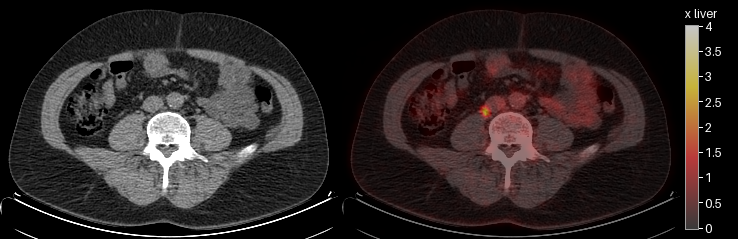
PET/CT with FDG, axial view; CT on the left, PET fused with CT on the right.
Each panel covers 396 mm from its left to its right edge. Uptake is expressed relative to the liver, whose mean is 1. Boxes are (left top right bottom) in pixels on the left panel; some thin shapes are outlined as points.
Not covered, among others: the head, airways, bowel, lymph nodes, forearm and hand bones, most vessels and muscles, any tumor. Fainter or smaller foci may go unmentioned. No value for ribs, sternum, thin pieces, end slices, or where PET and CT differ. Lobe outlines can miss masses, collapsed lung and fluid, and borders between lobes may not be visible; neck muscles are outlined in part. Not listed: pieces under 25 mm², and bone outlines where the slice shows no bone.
Lower abdomen, at the iliac crests.
[{"structure": "aorta", "location": "(167 92 183 107)", "uptake": "mean uptake 0.7 times the liver's"}, {"structure": "inferior vena cava", "location": "(143 96 162 110)", "uptake": "mean uptake 0.7 times the liver's"}, {"structure": "left deep back muscles", "location": "(171 163 226 206)", "uptake": "mean uptake 0.2 times the liver's"}, {"structure": "right deep back muscles", "location": "(106 160 161 203)", "uptake": "mean uptake 0.2 times the liver's"}, {"structure": "left psoas", "location": "(196 116 228 149)", "uptake": "mean uptake 0.2 times the liver's"}, {"structure": "right psoas", "location": "(110 114 143 149)", "uptake": "mean uptake 0.2 times the liver's"}, {"structure": "left ilium", "location": "(241 145 255 155)"}, {"structure": "vertebra", "location": "outline 167,112 179,115 187,123 189,146 206,160 198,157 174,160 168,167 164,188 164,167 157,159 151,159 145,149 149,143 148,123 156,115", "uptake": "mean uptake 0.6 times the liver's"}]
There is increased uptake outside the named organs at (140 108 145 115) (peak uptake 3.0 times the liver's mean).